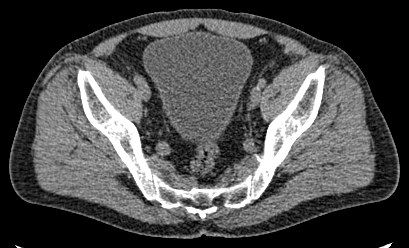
CT, axial slice, soft-tissue window.
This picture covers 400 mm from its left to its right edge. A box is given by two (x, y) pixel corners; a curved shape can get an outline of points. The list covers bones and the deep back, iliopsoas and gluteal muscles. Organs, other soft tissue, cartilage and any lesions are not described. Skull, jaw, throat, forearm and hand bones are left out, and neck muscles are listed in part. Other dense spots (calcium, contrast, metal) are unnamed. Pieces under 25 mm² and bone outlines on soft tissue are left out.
The slice passes through the pelvis.
Anatomy:
- Left ilium: outline (319, 67) (323, 67) (323, 86) (312, 123) (292, 142) (263, 192) (253, 198) (251, 179) (258, 169) (259, 157) (265, 152) (268, 125) (292, 101) (305, 77)
- Right ilium: outline (79, 71) (87, 71) (109, 103) (134, 124) (141, 153) (150, 175) (154, 176) (152, 187) (146, 193) (138, 186) (110, 139) (91, 123) (85, 113) (78, 83)
- Sacrum: (155, 176)-(252, 216)
- Left gluteus maximus: outline (358, 162) (367, 162) (371, 168) (371, 175) (364, 183) (308, 196) (261, 220) (248, 220) (245, 216) (248, 208) (274, 196) (299, 174)
- Right gluteus maximus: outline (41, 159) (110, 177) (157, 207) (161, 211) (160, 220) (144, 220) (86, 196) (47, 186) (38, 173)
- Left gluteus medius: (288, 85)-(367, 170)
- Right gluteus medius: (36, 85)-(117, 169)
- Left gluteus minimus: outline (333, 74) (347, 84) (334, 118) (311, 141) (296, 144) (296, 139) (318, 118) (324, 104) (325, 82)
- Right gluteus minimus: outline (64, 74) (72, 76) (81, 110) (109, 140) (109, 150) (96, 146) (71, 121) (62, 96)
- Left iliopsoas: (261, 56)-(317, 116)
- Right iliopsoas: (82, 60)-(140, 118)